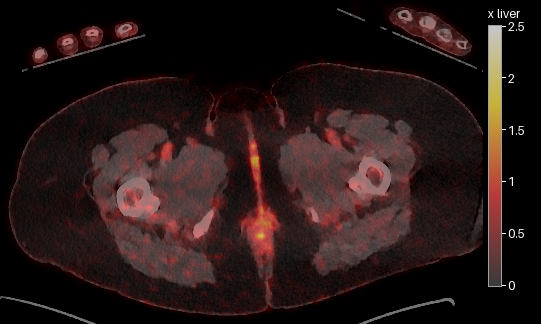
PET/CT with FDG, axial view; PET fused with CT.
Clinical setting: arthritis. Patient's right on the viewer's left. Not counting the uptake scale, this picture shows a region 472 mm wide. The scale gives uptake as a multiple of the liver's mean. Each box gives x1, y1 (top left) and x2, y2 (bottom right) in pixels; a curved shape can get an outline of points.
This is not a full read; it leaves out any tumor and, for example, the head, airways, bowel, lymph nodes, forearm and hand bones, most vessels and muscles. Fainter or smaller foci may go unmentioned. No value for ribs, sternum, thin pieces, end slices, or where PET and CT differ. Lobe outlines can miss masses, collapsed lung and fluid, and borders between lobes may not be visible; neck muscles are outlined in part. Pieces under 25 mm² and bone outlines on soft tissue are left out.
The slice passes through the pelvis.
Left gluteus maximus x1=319 y1=204 x2=407 y2=269: about 0.2 x liver. The right gluteus maximus is at x1=109 y1=223 x2=211 y2=282, about 0.2 x liver. Left ischium at x1=310 y1=211 x2=317 y2=219. Right ischiopubic ramus and ischium: x1=193 y1=211 x2=212 y2=236. The left femur is at x1=350 y1=155 x2=391 y2=194, about 0.4 x liver. The right femur is at x1=115 y1=177 x2=159 y2=217, about 0.4 x liver.